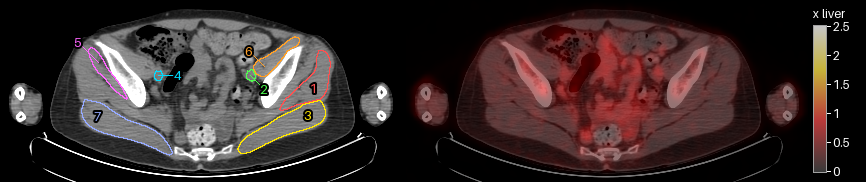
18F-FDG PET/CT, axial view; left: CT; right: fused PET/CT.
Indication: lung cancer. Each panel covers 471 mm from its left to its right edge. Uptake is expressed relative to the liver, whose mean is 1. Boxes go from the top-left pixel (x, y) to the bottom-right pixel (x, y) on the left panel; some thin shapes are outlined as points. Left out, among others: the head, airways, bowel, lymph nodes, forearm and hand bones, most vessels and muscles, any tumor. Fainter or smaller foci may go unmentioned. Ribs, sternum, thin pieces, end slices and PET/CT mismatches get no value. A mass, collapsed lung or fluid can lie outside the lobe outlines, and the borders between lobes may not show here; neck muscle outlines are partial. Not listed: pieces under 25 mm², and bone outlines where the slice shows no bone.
The slice passes through the pelvis.
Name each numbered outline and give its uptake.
1: left gluteus medius, mean uptake 0.2 times the liver's
2: left external iliac vein
3: left gluteus maximus, mean uptake 0.2 times the liver's
4: right external iliac vein
5: right gluteus minimus, mean uptake 0.3 times the liver's
6: left iliopsoas, mean uptake 0.3 times the liver's
7: right gluteus maximus, mean uptake 0.2 times the liver's
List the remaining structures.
Right external iliac artery: (156, 66) to (160, 70)
Right gluteus medius: (75, 52) to (115, 102); mean uptake 0.3 times the liver's
Left gluteus minimus: outline (310, 48) (317, 50) (310, 70) (283, 98) (284, 90) (298, 69) (304, 52); mean uptake 0.2 times the liver's
Right iliopsoas: outline (110, 39) (149, 60) (153, 66) (151, 74) (146, 78) (139, 77) (108, 46) (106, 41); mean uptake 0.3 times the liver's
Left ilium: (261, 47) to (301, 107); mean uptake 0.5 times the liver's
Right ilium: outline (97, 41) (115, 51) (140, 79) (144, 87) (142, 105) (137, 106) (116, 79) (105, 55) (96, 44); mean uptake 0.6 times the liver's
Sacrum: (174, 145) to (232, 159)